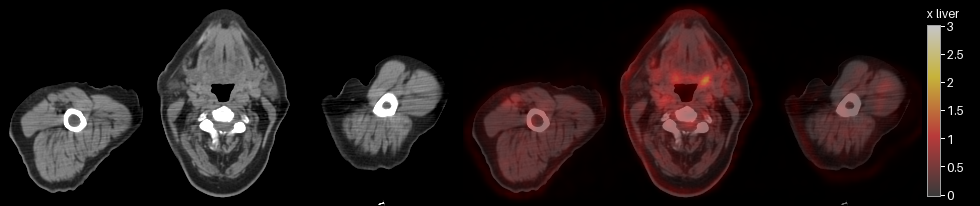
[18F]FDG PET/CT, axial view; CT on the left, PET fused with CT on the right.
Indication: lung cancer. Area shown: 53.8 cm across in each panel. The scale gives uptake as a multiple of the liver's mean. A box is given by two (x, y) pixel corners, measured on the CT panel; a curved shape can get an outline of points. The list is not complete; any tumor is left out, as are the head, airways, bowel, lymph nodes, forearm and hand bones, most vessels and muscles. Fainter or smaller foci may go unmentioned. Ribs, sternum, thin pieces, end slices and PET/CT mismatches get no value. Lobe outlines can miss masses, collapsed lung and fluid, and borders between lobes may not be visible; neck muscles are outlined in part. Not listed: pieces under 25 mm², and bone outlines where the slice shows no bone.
Level of the upper cervical spine.
| Structure | Location | Uptake |
|---|---|---|
| left humerus | (374, 93)-(397, 115) | mean uptake 0.3 times the liver's |
| right humerus | (63, 108)-(85, 131) | mean uptake 0.5 times the liver's |
| cervical vertebrae (parts of two levels) | (213, 107)-(232, 120) and (200, 113)-(205, 118) and (242, 115)-(248, 122) and (200, 120)-(210, 128) and (236, 122)-(243, 126) and (202, 123)-(217, 143) and (231, 125)-(244, 133) | - |
There is a focus of increased uptake in the upper neck, left of the midline, in front of the spine (peak uptake 1.6 times the liver's mean), at (239, 77)-(245, 83).